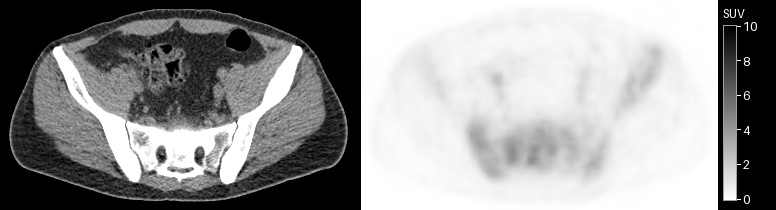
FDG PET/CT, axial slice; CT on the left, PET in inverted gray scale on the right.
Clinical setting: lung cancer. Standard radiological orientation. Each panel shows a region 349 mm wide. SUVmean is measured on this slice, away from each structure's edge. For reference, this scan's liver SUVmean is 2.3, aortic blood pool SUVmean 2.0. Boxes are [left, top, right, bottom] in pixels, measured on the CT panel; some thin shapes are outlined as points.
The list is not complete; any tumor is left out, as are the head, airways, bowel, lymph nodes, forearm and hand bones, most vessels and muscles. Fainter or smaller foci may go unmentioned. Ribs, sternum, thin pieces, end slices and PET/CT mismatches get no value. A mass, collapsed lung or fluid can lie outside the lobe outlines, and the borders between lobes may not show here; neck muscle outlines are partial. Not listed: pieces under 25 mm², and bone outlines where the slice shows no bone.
Pelvis.
Left iliac artery: [218, 69, 224, 78]. Right iliac artery at [127, 68, 135, 78]. The left iliac vein is at [213, 83, 224, 99]. The right iliac vein is at [133, 79, 143, 93]. Left deep back muscles, [185, 176, 214, 188], SUVmean 0.6. The right deep back muscles are at [145, 174, 175, 188], SUVmean 0.7. Left gluteus maximus, outline 290,145 297,147 288,155 252,173 245,173 245,169 253,160, SUVmean 0.4. The right gluteus maximus is at outline 55,142 100,157 112,166 114,173 107,173 64,155 56,150 53,145, SUVmean 0.4. The left gluteus medius is at [250, 74, 320, 155], SUVmean 0.4. The right gluteus medius is at [35, 77, 109, 153], SUVmean 0.4. The left gluteus minimus is at outline 299,59 308,66 308,76 300,94 288,107 267,116 286,96, SUVmean 0.8. The right gluteus minimus is at outline 50,63 57,66 67,90 94,119 84,118 59,99 48,76, SUVmean 0.6. Left iliopsoas, [221, 46, 289, 113], SUVmean 0.8. Right iliopsoas [75, 57, 134, 113]: SUVmean 0.7. Left ilium, outline 292,47 299,47 302,52 287,93 259,117 242,166 233,181 223,182 220,176 222,160 233,146 237,122 262,101, SUVmean 1.9. The right ilium is at outline 56,47 61,47 89,95 105,110 124,120 127,144 138,162 136,181 130,179 117,162 99,119 68,89 53,53, SUVmean 2.2. Sacrum [127, 124, 235, 181]: SUVmean 2.9.